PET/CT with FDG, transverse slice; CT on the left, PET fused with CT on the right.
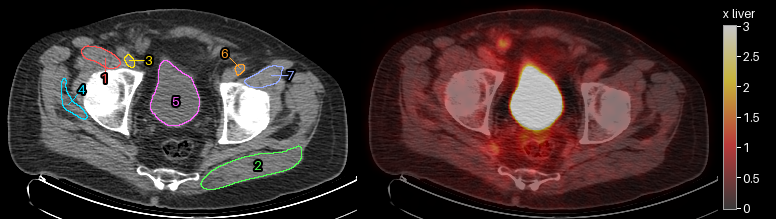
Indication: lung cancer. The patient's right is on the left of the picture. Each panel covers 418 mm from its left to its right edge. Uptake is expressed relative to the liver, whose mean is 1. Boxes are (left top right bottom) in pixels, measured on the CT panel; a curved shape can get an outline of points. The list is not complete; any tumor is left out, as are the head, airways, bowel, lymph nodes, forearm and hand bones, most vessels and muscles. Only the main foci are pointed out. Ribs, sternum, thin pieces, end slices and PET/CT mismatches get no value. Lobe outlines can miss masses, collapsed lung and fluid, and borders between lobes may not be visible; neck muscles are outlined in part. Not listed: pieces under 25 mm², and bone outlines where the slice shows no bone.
The slice passes through the pelvis.
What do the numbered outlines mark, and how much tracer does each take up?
1: right iliopsoas, mean uptake 0.5 times the liver's
2: left gluteus maximus, mean uptake 0.3 times the liver's
3: right external iliac or femoral vein
4: right gluteus minimus
5: urinary bladder, peak over 3 x liver, where the scale ends
6: left external iliac or femoral artery
7: left iliopsoas, mean uptake 0.3 times the liver's
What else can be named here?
Right external iliac or femoral artery: (116 48 126 57)
Left external iliac or femoral vein: (222 68 236 81)
Right gluteus maximus: outline 49,126 90,139 116,152 132,166 137,179 124,180 86,161 52,149 43,137; mean uptake 0.4 times the liver's
Left gluteus medius: (271 108 309 149); mean uptake 0.4 times the liver's
Right gluteus medius: (40 78 70 126); mean uptake 0.5 times the liver's
Left gluteus minimus: outline 291,91 295,92 296,97 290,115 269,138 260,140 280,115
Left ilium and acetabulum: (219 83 268 143); mean uptake 0.4 times the liver's
Right ilium and acetabulum: (85 69 141 134); mean uptake 0.5 times the liver's
Sacrum: (137 166 198 189); mean uptake 0.5 times the liver's
Left femur: (239 95 268 124)
Right femur: (83 73 118 109); mean uptake 0.3 times the liver's